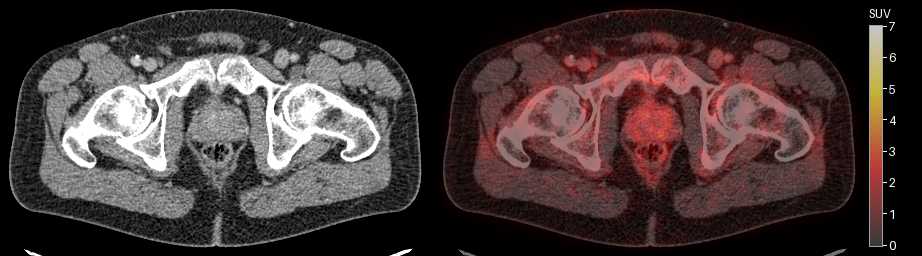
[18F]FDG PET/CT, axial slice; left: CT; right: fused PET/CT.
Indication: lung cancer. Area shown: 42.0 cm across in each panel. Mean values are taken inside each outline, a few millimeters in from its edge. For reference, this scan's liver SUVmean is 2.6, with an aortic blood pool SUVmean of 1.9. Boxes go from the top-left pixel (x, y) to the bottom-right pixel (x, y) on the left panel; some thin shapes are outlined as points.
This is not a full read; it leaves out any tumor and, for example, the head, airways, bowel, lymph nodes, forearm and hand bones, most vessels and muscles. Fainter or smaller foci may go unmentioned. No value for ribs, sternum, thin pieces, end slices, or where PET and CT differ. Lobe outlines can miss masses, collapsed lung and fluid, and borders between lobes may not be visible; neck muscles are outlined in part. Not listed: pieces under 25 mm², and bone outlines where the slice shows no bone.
The slice passes through the pelvis.
Left femoral artery: (290, 53) to (299, 61). The right femoral artery is at (131, 56) to (141, 66). The left femoral vein is at (274, 50) to (289, 67). Right femoral vein at (142, 58) to (156, 70). Left gluteus maximus (242, 156) to (387, 217): mean SUV 0.5. Right gluteus maximus (46, 158) to (190, 217): mean SUV 0.6. The right gluteus medius is at (49, 115) to (62, 140). The left iliopsoas muscle is at (305, 55) to (346, 95), mean SUV 1.0. The right iliopsoas muscle is at (91, 55) to (132, 78), mean SUV 0.8. Left acetabulum, ischium and pubis outline (233, 58) (247, 59) (250, 66) (268, 81) (285, 87) (275, 99) (273, 112) (310, 133) (309, 140) (293, 153) (289, 163) (279, 169) (268, 164) (268, 90) (260, 84) (249, 94) (242, 94) (230, 84) (220, 83) (217, 78) (219, 65) (225, 59): mean SUV 1.2. Right acetabulum, ischium and pubis outline (194, 59) (207, 59) (215, 77) (210, 83) (197, 81) (187, 94) (170, 99) (165, 108) (162, 138) (165, 167) (157, 171) (117, 139) (135, 135) (156, 120) (159, 105) (155, 98) (143, 92) (140, 85) (155, 84) (172, 76) (185, 62): mean SUV 1.3. Left femur, (282, 83) to (379, 161), mean SUV 0.8. The right femur is at (62, 85) to (150, 167), mean SUV 0.8.